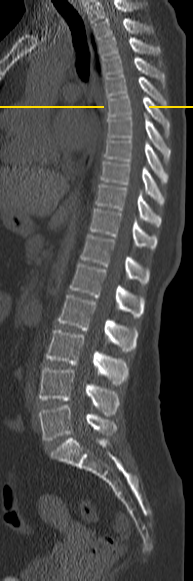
Sagittal CT along the spine; the yellow line, broken over the vertebra, marks the level of the next picture.
The slice is at T6.
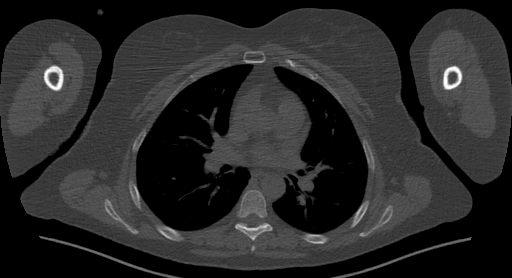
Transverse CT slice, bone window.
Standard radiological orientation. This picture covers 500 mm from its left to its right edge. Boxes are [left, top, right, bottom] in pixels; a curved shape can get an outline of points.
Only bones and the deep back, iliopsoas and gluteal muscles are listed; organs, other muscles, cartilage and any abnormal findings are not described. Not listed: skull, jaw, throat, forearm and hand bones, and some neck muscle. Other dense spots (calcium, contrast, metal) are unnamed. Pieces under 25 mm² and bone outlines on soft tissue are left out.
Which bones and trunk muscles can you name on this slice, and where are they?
T6 at [238, 190, 267, 217] and [235, 224, 271, 240]. Left rib 3: [326, 84, 339, 100]. Left rib 4: [363, 139, 374, 169]. Left rib 5 at [352, 201, 368, 226]. Left rib 6 at [303, 234, 328, 243]. The right rib 3 is at [167, 84, 182, 101]. Right rib 4 at [132, 128, 145, 149]. The right rib 5 is at [129, 181, 139, 208]. Right rib 6: [157, 225, 180, 240]. The sternum is at [243, 51, 266, 62]. Left humerus: [442, 65, 462, 90]. Right humerus: [43, 65, 64, 91]. Left scapula at [360, 206, 392, 236]. Right scapula: [104, 200, 136, 233]. Left paraspinal muscles: [258, 233, 294, 249]. Right paraspinal muscles at [211, 232, 248, 249].